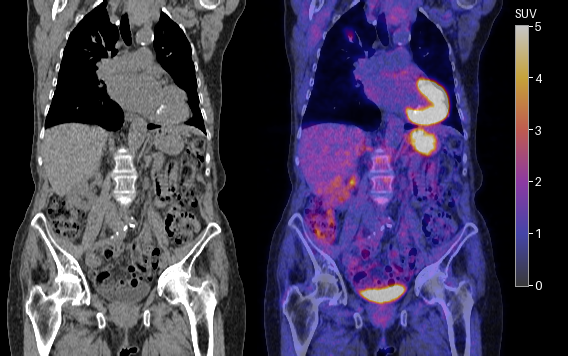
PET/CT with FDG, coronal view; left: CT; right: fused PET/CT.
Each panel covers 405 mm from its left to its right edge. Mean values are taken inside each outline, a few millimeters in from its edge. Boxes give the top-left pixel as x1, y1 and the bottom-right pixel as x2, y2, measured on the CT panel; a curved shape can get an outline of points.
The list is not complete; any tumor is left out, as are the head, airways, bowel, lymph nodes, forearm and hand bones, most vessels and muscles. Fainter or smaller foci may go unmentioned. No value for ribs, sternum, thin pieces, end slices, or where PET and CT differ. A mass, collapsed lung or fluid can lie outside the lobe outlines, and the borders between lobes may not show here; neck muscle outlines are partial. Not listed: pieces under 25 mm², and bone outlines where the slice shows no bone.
The plane lies in the middle of the trunk.
[{"structure": "right adrenal gland", "location": "x1=101 y1=142 x2=106 y2=155"}, {"structure": "urinary bladder", "location": "x1=102 y1=283 x2=148 y2=304", "uptake": "peak above SUV 5, the top of the scale"}, {"structure": "right kidney", "location": "x1=66 y1=182 x2=90 y2=209", "uptake": "SUVmean 2.2"}, {"structure": "liver", "location": "x1=42 y1=124 x2=106 y2=196 and x1=172 y1=126 x2=190 y2=134", "uptake": "SUVmean 1.8"}, {"structure": "left lower lobe", "location": "x1=186 y1=118 x2=204 y2=132 and x1=148 y1=124 x2=158 y2=126"}, {"structure": "right lower lobe", "location": "x1=45 y1=84 x2=122 y2=128", "uptake": "SUVmean 0.3"}, {"structure": "right middle lobe", "location": "x1=56 y1=71 x2=104 y2=95", "uptake": "SUVmean 0.5"}, {"structure": "left upper lobe", "location": "x1=153 y1=13 x2=202 y2=119", "uptake": "SUVmean 0.4"}, {"structure": "right upper lobe", "location": "x1=59 y1=2 x2=117 y2=74", "uptake": "SUVmean 0.4"}, {"structure": "pancreas", "location": "x1=153 y1=152 x2=163 y2=168", "uptake": "SUVmean 1.4"}, {"structure": "stomach", "location": "x1=150 y1=127 x2=183 y2=155", "uptake": "SUVmean 4.7"}, {"structure": "myocardium", "location": "outline 164,84 175,84 186,94 189,113 186,119 179,123 163,125 152,121 148,117 150,112 158,118 172,120 173,118 178,118 183,111 179,94 173,89 164,89 162,87", "uptake": "above SUV 5, the top of the scale"}, {"structure": "left atrium", "location": "x1=109 y1=73 x2=159 y2=111", "uptake": "SUVmean 1.4"}, {"structure": "left ventricle", "location": "x1=150 y1=88 x2=182 y2=119", "uptake": "SUVmean 4.2"}, {"structure": "aorta", "location": "x1=127 y1=118 x2=145 y2=153 and x1=136 y1=30 x2=151 y2=42", "uptake": "SUVmean 1.2"}, {"structure": "left common iliac artery", "location": "x1=127 y1=217 x2=136 y2=226"}, {"structure": "left iliac artery", "location": "x1=160 y1=253 x2=164 y2=258"}, {"structure": "right iliac artery", "location": "outline 124,225 126,225 125,235 120,241 112,241 111,243 107,241 96,246 92,252 87,252 87,249 92,247 95,242 106,240", "uptake": "SUVmean 1.4"}, {"structure": "left external iliac vein", "location": "x1=159 y1=259 x2=166 y2=267"}, {"structure": "left common iliac vein", "location": "x1=118 y1=221 x2=122 y2=228"}, {"structure": "right iliac vein", "location": "x1=85 y1=253 x2=93 y2=265"}, {"structure": "right common iliac vein", "location": "x1=106 y1=217 x2=118 y2=229"}, {"structure": "inferior vena cava", "location": "x1=111 y1=202 x2=114 y2=207"}, {"structure": "pulmonary artery", "location": "x1=101 y1=49 x2=151 y2=72", "uptake": "SUVmean 1.0"}, {"structure": "left gluteus medius", "location": "x1=210 y1=242 x2=225 y2=274", "uptake": "SUVmean 0.9"}, {"structure": "right gluteus medius", "location": "x1=21 y1=229 x2=41 y2=289", "uptake": "SUVmean 0.8"}, {"structure": "left gluteus minimus", "location": "x1=196 y1=242 x2=212 y2=276", "uptake": "SUVmean 0.5"}, {"structure": "right gluteus minimus", "location": "x1=38 y1=238 x2=55 y2=286", "uptake": "SUVmean 0.8"}, {"structure": "left iliopsoas", "location": "outline 148,208 157,215 168,244 172,249 177,245 190,242 202,232 199,241 175,263 170,265 167,263 157,238 146,220", "uptake": "SUVmean 1.1"}, {"structure": "right iliopsoas", "location": "outline 105,182 107,184 107,201 98,233 94,241 84,249 78,258 73,258 54,241 50,230 53,230 55,234 63,238 67,238 74,244 79,244 82,241 88,214", "uptake": "SUVmean 1.3"}, {"structure": "left ilium and acetabulum", "location": "outline 208,223 216,223 220,231 207,240 200,252 192,260 189,276 186,278 185,276 170,278 165,283 161,295 159,295 157,287 162,272 169,266 179,262 190,252 204,235", "uptake": "SUVmean 1.0"}, {"structure": "left inferior pubic (ischiopubic) ramus", "location": "x1=143 y1=309 x2=148 y2=325"}, {"structure": "right ilium and acetabulum", "location": "outline 38,212 43,215 53,241 76,260 86,281 89,303 73,303 78,293 76,285 67,280 63,282 57,280 56,277 59,270 57,269 54,255 38,229 31,224 34,215", "uptake": "SUVmean 0.8"}, {"structure": "right inferior pubic (ischiopubic) ramus and ischium", "location": "x1=97 y1=313 x2=104 y2=327"}, {"structure": "left femur", "location": "x1=163 y1=275 x2=215 y2=355", "uptake": "SUVmean 0.6"}, {"structure": "right femur", "location": "x1=26 y1=279 x2=81 y2=355", "uptake": "SUVmean 0.5"}, {"structure": "left humerus", "location": "x1=199 y1=0 x2=218 y2=8", "uptake": "SUVmean 0.5"}, {"structure": "right scapula", "location": "x1=52 y1=0 x2=66 y2=20", "uptake": "SUVmean 0.8"}, {"structure": "vertebrae (parts of four levels)", "location": "x1=118 y1=148 x2=124 y2=151 and x1=113 y1=156 x2=133 y2=171 and x1=115 y1=176 x2=135 y2=192 and x1=118 y1=197 x2=128 y2=201", "uptake": "SUVmean 1.9"}, {"structure": "right ribs", "location": "x1=93 y1=0 x2=101 y2=6 and x1=75 y1=15 x2=82 y2=23 and x1=66 y1=32 x2=68 y2=38 and x1=59 y1=49 x2=62 y2=57 and x1=55 y1=64 x2=58 y2=70 and x1=52 y1=79 x2=55 y2=85 and x1=49 y1=90 x2=53 y2=98 and x1=44 y1=105 x2=48 y2=115 and x1=40 y1=127 x2=43 y2=138 and x1=38 y1=157 x2=40 y2=164"}, {"structure": "left ribs", "location": "x1=162 y1=7 x2=170 y2=18 and x1=179 y1=24 x2=184 y2=33 and x1=191 y1=45 x2=193 y2=53 and x1=194 y1=62 x2=197 y2=70 and x1=197 y1=79 x2=199 y2=87 and x1=198 y1=94 x2=202 y2=104 and x1=201 y1=109 x2=206 y2=119 and x1=207 y1=129 x2=209 y2=138 and x1=205 y1=154 x2=208 y2=162 and x1=205 y1=169 x2=208 y2=173"}]